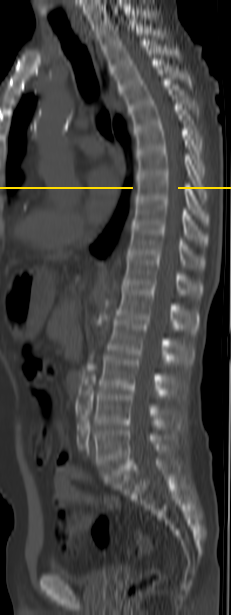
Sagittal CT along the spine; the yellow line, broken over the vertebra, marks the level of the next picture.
Level: T9.
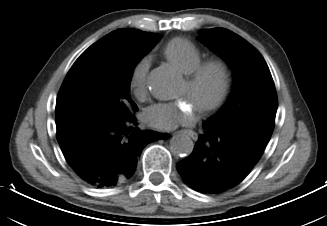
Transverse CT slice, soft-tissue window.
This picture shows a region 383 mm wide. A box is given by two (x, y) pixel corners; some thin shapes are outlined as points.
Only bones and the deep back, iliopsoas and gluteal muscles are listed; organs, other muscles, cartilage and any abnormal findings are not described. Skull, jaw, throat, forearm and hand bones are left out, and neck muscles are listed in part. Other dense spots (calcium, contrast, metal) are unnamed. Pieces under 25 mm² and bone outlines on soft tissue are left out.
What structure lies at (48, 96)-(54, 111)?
Right 6th rib.
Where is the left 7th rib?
At (265, 139)-(276, 157).
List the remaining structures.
Part of T8: (154, 194)-(159, 201)
Left 6th rib: (275, 108)-(284, 125)
Right 7th rib: (48, 121)-(55, 137)
Left 9th rib: (185, 188)-(211, 201)
T9 vertebra: (129, 145)-(181, 198)
Left scapula: (267, 145)-(294, 177)
Sternum: (158, 18)-(184, 29)
Right deep back muscles: (117, 191)-(153, 207)
Left 8th rib: (239, 169)-(259, 190)
Left 5th rib: (265, 57)-(279, 88)
Right 8th rib: (54, 148)-(65, 168)
Left deep back muscles: (162, 193)-(194, 208)
Right 9th rib: (83, 188)-(119, 196)
Right scapula: (31, 145)-(58, 175)
Right 5th rib: (64, 44)-(88, 71)